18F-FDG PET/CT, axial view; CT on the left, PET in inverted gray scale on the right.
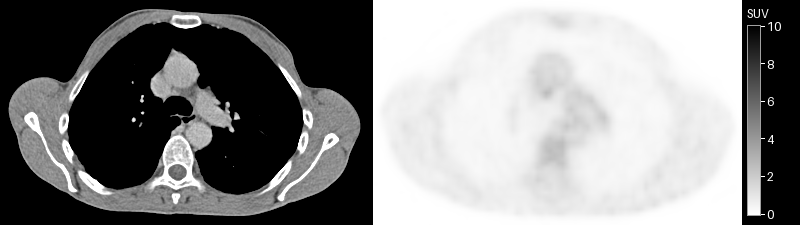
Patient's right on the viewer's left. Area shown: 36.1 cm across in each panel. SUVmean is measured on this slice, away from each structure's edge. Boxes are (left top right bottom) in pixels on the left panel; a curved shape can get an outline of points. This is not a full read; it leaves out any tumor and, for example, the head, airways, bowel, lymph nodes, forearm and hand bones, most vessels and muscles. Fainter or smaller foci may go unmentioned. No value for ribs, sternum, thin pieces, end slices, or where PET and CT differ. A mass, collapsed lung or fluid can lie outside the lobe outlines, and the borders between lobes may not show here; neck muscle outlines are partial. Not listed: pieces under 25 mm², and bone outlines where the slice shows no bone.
Thoracic level.
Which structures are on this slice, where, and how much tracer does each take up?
Anatomy and uptake:
- Lower lobe of the left lung: (196 135 288 192); mean SUV 0.4
- Lower lobe of the right lung: (170 118 178 129)
- Upper lobe of the left lung: (175 25 302 157); mean SUV 0.4
- Upper lobe of the right lung: (69 24 181 187); mean SUV 0.4
- Aorta: (164 55 198 87) and (186 122 212 147); mean SUV 1.4
- Pulmonary artery: (198 93 223 124)
- Left paraspinal muscles: (181 188 209 206); mean SUV 1.0
- Right paraspinal muscles: (141 187 171 204); mean SUV 0.9
- Left scapula: outline 331,133 334,134 334,144 325,149 312,168 285,192 282,199 279,199 278,197 285,187 309,168 319,153 325,137
- Right scapula: outline 29,112 36,115 50,153 65,167 74,190 69,188 64,172 50,157 42,138 26,122 25,116
- Sternum: (172 15 200 27)
- Vertebrae (parts of two levels): outline 173,136 181,136 188,142 192,153 191,174 205,187 203,192 194,184 172,187 161,183 147,189 153,179 164,174 162,151 and (172 193 178 201); mean SUV 2.2
- Right ribs: (70 75 86 100) and (59 115 68 134) and (64 141 72 161) and (79 171 111 194)
- Left ribs: (281 68 300 97) and (303 110 311 127) and (298 133 306 152) and (261 164 289 194)